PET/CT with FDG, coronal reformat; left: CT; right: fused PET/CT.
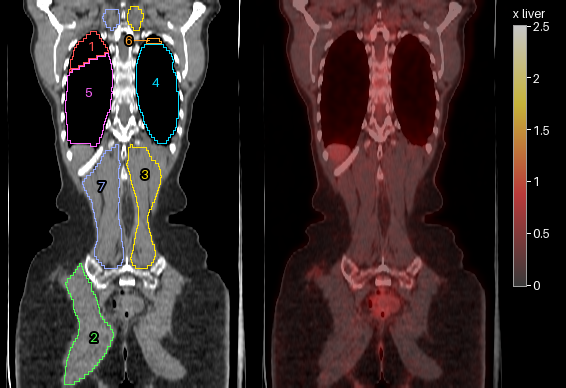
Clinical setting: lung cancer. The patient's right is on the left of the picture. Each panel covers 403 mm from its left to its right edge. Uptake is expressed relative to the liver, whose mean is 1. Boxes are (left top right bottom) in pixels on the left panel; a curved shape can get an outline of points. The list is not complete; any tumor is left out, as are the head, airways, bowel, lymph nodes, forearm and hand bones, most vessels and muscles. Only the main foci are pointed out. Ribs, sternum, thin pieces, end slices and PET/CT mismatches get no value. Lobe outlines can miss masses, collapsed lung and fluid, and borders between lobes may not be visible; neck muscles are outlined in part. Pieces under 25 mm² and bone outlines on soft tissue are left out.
The plane lies in the back part of the trunk.
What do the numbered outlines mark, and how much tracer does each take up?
1: right upper lobe, mean uptake 0.2 times the liver's
2: right gluteus maximus, mean uptake 0.2 times the liver's
3: left deep back muscles, mean uptake 0.3 times the liver's
4: left lower lobe, mean uptake 0.2 times the liver's
5: right lower lobe, mean uptake 0.2 times the liver's
6: left upper lobe
7: right deep back muscles, mean uptake 0.3 times the liver's
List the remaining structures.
Liver: (73 144 90 159)
Left gluteus maximus: (136 269 182 378); mean uptake 0.2 times the liver's
Left ilium: (152 257 165 274)
Right ilium: (85 257 100 281); mean uptake 0.4 times the liver's
Sacrum: outline 126,260 127,265 131,266 132,269 137,269 138,272 148,272 152,278 156,278 155,287 145,287 144,278 140,274 134,274 133,271 127,271 126,268 121,274 132,275 134,284 119,284 119,278 122,275 113,274 105,287 97,287 96,278 100,278 104,272 110,272 111,269 121,269; mean uptake 0.5 times the liver's
Left scapula: outline 194,3 201,3 204,8 199,18 192,22 191,27 188,27 184,34 187,71 183,77 185,50 182,31 171,30 168,25 176,25 177,28 182,28 192,15; mean uptake 0.3 times the liver's
Right scapula: outline 38,0 50,0 50,5 48,6 49,12 52,13 52,15 54,16 56,21 59,22 60,25 72,25 73,22 74,22 74,27 72,28 72,30 62,30 61,31 57,46 55,47 55,74 58,75 58,80 56,80 54,74 54,59 53,58 54,47 58,37 58,31 56,30 55,27 53,27 52,22 50,21 48,13 44,12 44,9 43,8 39,8 39,6 37,5
Vertebrae (parts of 11 levels): (122 13 124 18) and (116 22 130 30) and (108 31 119 40) and (127 31 139 40) and (127 44 132 62) and (115 47 118 62) and (116 63 132 74) and (114 75 132 87) and (115 91 132 102) and (130 103 132 112) and (116 106 118 115) and (111 116 137 140) and (108 141 113 146) and (121 144 125 159) and (121 166 126 177)
Right ribs: (101 31 106 37) and (69 41 75 49) and (110 44 114 52) and (64 59 67 68) and (112 59 115 68) and (62 75 66 87) and (62 94 63 102) and (111 103 114 112) and (61 113 63 121) and (105 119 110 127) and (62 131 64 140) and outline 100,147 102,147 102,149 96,162 93,163 88,171 84,171 83,174 79,174 79,169 84,168 86,163 92,159 92,156 97,152 97,150 100,149 and (67 150 70 159)
Left ribs: (140 31 148 40) and (163 34 172 43) and (133 44 138 52) and (174 53 178 62) and (131 59 135 68) and (177 72 180 80) and (179 91 182 99) and (134 103 137 112) and (179 110 183 118) and (138 119 143 127) and (177 128 181 134) and (171 144 174 152)